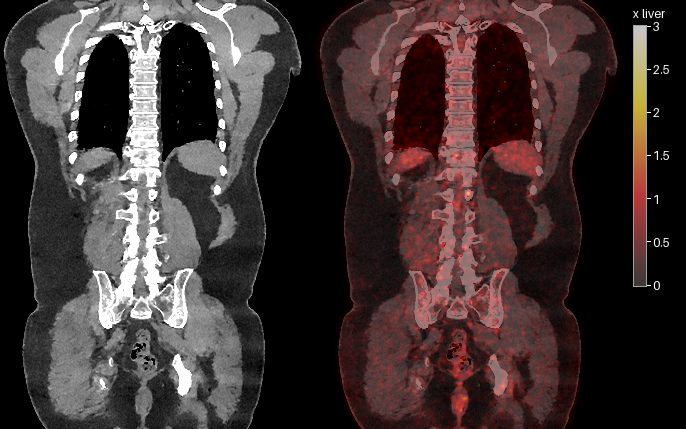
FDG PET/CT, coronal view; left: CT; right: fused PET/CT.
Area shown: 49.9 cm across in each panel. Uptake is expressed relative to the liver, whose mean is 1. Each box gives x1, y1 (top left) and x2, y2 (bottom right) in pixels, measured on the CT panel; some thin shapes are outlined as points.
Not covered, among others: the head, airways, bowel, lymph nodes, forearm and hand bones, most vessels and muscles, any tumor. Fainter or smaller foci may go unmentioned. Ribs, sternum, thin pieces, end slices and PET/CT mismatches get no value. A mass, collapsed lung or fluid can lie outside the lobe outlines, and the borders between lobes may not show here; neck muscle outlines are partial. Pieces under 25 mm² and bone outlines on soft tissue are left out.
The plane lies in the back part of the trunk.
The liver is at x1=81 y1=148 x2=109 y2=168. The lower lobe of the left lung is at x1=161 y1=39 x2=216 y2=159, about 0.2 x liver. Lower lobe of the right lung, x1=77 y1=53 x2=127 y2=154, about 0.3 x liver. Upper lobe of the left lung, x1=164 y1=23 x2=202 y2=44, about 0.3 x liver. Upper lobe of the right lung, x1=88 y1=34 x2=125 y2=64, about 0.3 x liver. Spleen, x1=178 y1=140 x2=219 y2=175, about 0.7 x liver. Left paraspinal muscles, x1=148 y1=0 x2=168 y2=19 and x1=166 y1=243 x2=181 y2=268, about 0.4 x liver. Right paraspinal muscles x1=92 y1=221 x2=121 y2=274 and x1=120 y1=0 x2=142 y2=23: about 0.5 x liver. Left gluteus maximus x1=206 y1=298 x2=240 y2=414: about 0.3 x liver. The right gluteus maximus is at x1=49 y1=295 x2=103 y2=418, about 0.3 x liver. Left gluteus medius x1=186 y1=274 x2=217 y2=344: about 0.3 x liver. Right gluteus medius x1=88 y1=276 x2=98 y2=323: about 0.2 x liver. Left psoas muscle at x1=161 y1=190 x2=170 y2=213. The left iliac bone is at x1=170 y1=268 x2=192 y2=327, about 0.5 x liver. Left ischium x1=172 y1=354 x2=191 y2=394: about 0.3 x liver. Right iliac bone, x1=93 y1=270 x2=113 y2=327, about 0.6 x liver. Right ischium: x1=99 y1=378 x2=104 y2=388. The right pelvic bone is at x1=108 y1=358 x2=111 y2=365. The sacrum is at x1=109 y1=284 x2=174 y2=323, about 0.5 x liver. Left scapula, outline 197,3 210,10 221,8 224,4 234,4 233,7 224,11 223,18 228,23 232,33 233,43 239,51 237,63 235,64 233,60 231,33 229,26 215,15 200,9, about 0.3 x liver. Right scapula outline 91,8 96,9 85,14 81,22 77,23 70,31 67,43 62,50 61,73 58,73 55,67 55,59 65,43 65,38 71,26 79,22 81,9: about 0.3 x liver. Vertebrae (parts of 17 levels), x1=143 y1=3 x2=148 y2=8 and x1=138 y1=15 x2=153 y2=23 and x1=146 y1=20 x2=163 y2=30 and x1=123 y1=21 x2=143 y2=34 and x1=135 y1=34 x2=156 y2=53 and x1=133 y1=55 x2=156 y2=68 and x1=132 y1=70 x2=156 y2=82 and x1=132 y1=85 x2=155 y2=98 and x1=131 y1=99 x2=156 y2=112 and x1=130 y1=114 x2=157 y2=128 and x1=130 y1=131 x2=158 y2=145 and x1=130 y1=148 x2=158 y2=164 and x1=130 y1=166 x2=157 y2=184 and x1=121 y1=188 x2=137 y2=199 and x1=149 y1=189 x2=156 y2=198 and x1=116 y1=203 x2=137 y2=228 and x1=149 y1=209 x2=158 y2=222 and x1=122 y1=225 x2=137 y2=257 and x1=146 y1=228 x2=165 y2=249 and x1=142 y1=248 x2=160 y2=269 and x1=121 y1=250 x2=126 y2=260 and x1=165 y1=255 x2=168 y2=259 and x1=124 y1=258 x2=137 y2=277 and x1=145 y1=268 x2=165 y2=284 and x1=119 y1=273 x2=134 y2=285, about 0.6 x liver. Right ribs: x1=100 y1=23 x2=121 y2=30 and x1=121 y1=35 x2=132 y2=44 and x1=85 y1=38 x2=99 y2=47 and x1=130 y1=50 x2=134 y2=59 and x1=79 y1=54 x2=88 y2=65 and x1=130 y1=65 x2=132 y2=72 and x1=76 y1=71 x2=83 y2=80 and x1=75 y1=90 x2=81 y2=100 and x1=71 y1=110 x2=78 y2=119 and x1=127 y1=130 x2=129 y2=135 and x1=68 y1=131 x2=76 y2=140 and x1=124 y1=145 x2=129 y2=155 and x1=69 y1=153 x2=76 y2=163 and x1=122 y1=171 x2=130 y2=178 and x1=76 y1=174 x2=82 y2=184. Left ribs: x1=163 y1=20 x2=174 y2=29 and x1=191 y1=23 x2=205 y2=33 and x1=155 y1=35 x2=160 y2=45 and x1=207 y1=43 x2=213 y2=52 and x1=212 y1=61 x2=217 y2=70 and x1=216 y1=81 x2=219 y2=88 and x1=216 y1=99 x2=221 y2=108 and x1=218 y1=119 x2=223 y2=129 and x1=219 y1=141 x2=224 y2=152 and x1=220 y1=166 x2=225 y2=175 and x1=155 y1=173 x2=159 y2=175 and x1=214 y1=185 x2=219 y2=194.